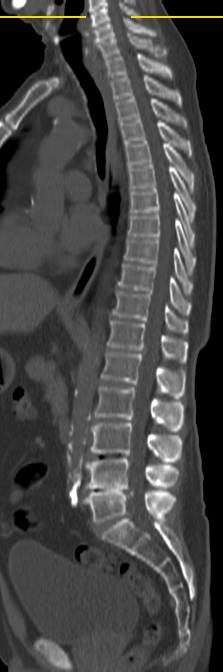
The yellow line on this side view shows where the following axial slice lies.
Level: C5.
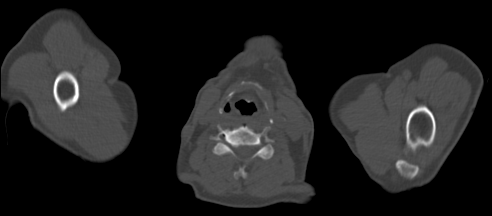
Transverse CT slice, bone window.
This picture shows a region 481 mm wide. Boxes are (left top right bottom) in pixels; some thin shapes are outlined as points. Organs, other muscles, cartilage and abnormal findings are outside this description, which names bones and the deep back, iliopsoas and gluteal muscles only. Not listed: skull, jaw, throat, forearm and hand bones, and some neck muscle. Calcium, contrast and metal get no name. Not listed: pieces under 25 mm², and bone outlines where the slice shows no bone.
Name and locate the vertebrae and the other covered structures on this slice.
The C5 vertebra is at (211 125 273 146) and (234 167 247 178) and (258 154 271 158). The part of C6 is at (254 144 273 155) and (215 142 233 153). The left humerus is at (405 106 436 155). Right humerus: (53 71 78 112). Left scapula at (396 159 421 178). Left deep back muscles (part) at (252 168 265 181).